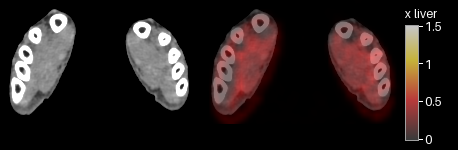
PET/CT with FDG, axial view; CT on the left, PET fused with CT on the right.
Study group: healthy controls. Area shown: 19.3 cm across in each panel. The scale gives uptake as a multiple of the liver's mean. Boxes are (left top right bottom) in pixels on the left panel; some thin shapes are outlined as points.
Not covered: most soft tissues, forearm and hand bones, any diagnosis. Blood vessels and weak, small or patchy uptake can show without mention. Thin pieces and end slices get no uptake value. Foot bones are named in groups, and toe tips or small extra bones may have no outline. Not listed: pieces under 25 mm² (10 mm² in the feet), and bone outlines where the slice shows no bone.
Ankle or foot level.
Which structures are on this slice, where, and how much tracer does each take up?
The left metatarsals are at (168 47 186 96) and (133 22 150 38) and (158 33 169 45), about 0.2 x liver. Right metatarsals (12 28 41 103) and (50 14 66 32): about 0.2 x liver.